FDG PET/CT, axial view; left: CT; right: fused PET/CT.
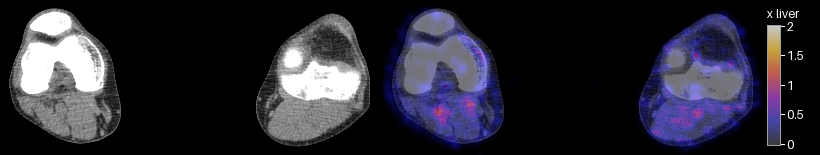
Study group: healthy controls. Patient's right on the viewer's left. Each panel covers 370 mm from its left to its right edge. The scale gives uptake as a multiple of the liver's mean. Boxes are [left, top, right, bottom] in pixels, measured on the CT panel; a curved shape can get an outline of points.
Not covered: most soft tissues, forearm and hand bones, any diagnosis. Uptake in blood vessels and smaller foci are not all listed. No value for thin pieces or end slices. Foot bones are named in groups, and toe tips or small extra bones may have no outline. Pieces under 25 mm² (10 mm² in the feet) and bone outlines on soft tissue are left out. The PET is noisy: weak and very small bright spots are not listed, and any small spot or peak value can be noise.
Level of the knees.
| Structure | Location | Uptake |
|---|---|---|
| left femur | [283, 46, 304, 69] | - |
| right femur | [20, 34, 104, 94] | mean uptake 0.1 times the liver's |
| right patella | [30, 12, 70, 34] | mean uptake 0.1 times the liver's |
| left tibia | [281, 59, 359, 100] | mean uptake 0.1 times the liver's |